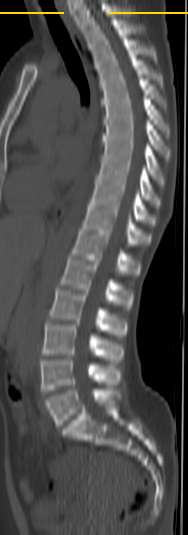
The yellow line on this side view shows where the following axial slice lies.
The slice is at T1.
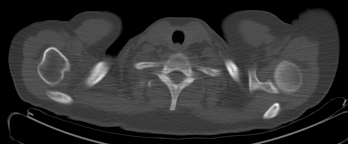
CT, axial slice, bone window.
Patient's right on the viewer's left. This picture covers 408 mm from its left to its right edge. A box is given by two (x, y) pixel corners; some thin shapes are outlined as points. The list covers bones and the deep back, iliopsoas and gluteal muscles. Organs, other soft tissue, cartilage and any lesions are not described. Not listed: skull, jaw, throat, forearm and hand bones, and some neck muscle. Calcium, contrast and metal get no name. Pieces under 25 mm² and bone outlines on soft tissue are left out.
On this slice:
Part of C7: (171, 53)-(186, 58)
T1 vertebra: outline (169, 60) (186, 61) (190, 69) (199, 76) (181, 89) (174, 109) (170, 109) (172, 96) (169, 87) (156, 74) (151, 73) (152, 69) (162, 69)
Part of T2: (148, 80)-(153, 86)
Left 1st rib: (198, 67)-(219, 75)
Right 1st rib: (134, 62)-(160, 69)
Left clavicle: (226, 61)-(238, 79)
Right clavicle: (84, 63)-(106, 86)
Left humerus: (272, 61)-(302, 93)
Right humerus: (38, 46)-(69, 86)
Left scapula: (249, 71)-(279, 92) and (264, 102)-(280, 118)
Right scapula: (47, 89)-(71, 103)
Left deep back muscles: (179, 86)-(201, 107)
Right deep back muscles: (148, 84)-(169, 104)